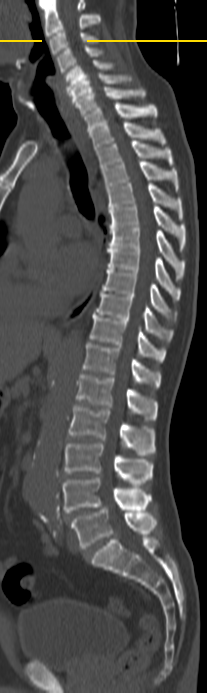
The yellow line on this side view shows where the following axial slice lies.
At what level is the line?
The line runs through the body of C3.
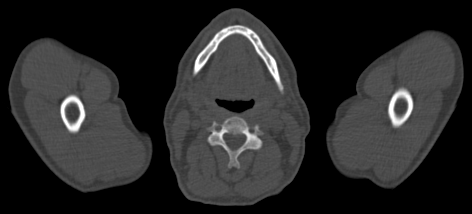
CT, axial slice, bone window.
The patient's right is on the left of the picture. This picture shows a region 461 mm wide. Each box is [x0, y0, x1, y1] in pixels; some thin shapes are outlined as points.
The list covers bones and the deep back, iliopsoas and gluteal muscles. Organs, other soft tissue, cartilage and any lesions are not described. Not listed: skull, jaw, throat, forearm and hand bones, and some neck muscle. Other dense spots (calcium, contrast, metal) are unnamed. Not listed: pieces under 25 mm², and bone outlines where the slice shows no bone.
[{"structure": "C3", "location": "[208, 117, 262, 168]"}, {"structure": "left humerus", "location": "[387, 87, 413, 128]"}, {"structure": "right humerus", "location": "[60, 94, 85, 133]"}]